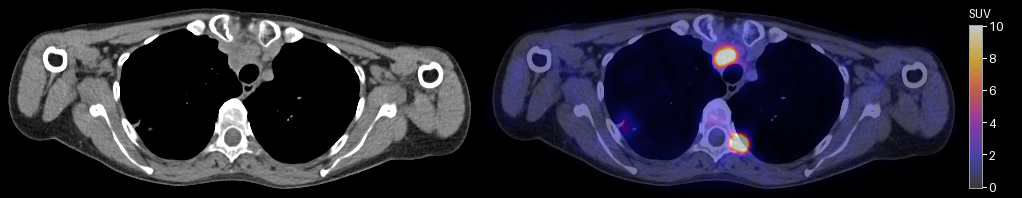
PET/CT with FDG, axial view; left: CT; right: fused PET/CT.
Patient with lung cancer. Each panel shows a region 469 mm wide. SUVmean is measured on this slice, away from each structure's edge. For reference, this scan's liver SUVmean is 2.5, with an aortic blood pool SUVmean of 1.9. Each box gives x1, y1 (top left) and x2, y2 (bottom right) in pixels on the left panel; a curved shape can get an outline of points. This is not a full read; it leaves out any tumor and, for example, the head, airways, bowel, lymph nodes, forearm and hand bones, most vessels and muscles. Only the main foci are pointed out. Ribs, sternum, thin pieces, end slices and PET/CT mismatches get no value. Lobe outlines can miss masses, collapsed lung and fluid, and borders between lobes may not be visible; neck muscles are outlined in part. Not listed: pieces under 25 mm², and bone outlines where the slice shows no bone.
Thoracic level.
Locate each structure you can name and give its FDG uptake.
| Structure | Location | Uptake |
|---|---|---|
| right lower lobe | x1=141 y1=135 x2=191 y2=158 | - |
| left upper lobe | x1=244 y1=41 x2=358 y2=161 | SUVmean about 0.4, well below the liver |
| right upper lobe | x1=121 y1=30 x2=241 y2=155 | SUVmean about 0.6, well below the liver |
| left deep back muscles | x1=236 y1=155 x2=263 y2=171 | SUVmean about 1.2 |
| right deep back muscles | x1=201 y1=153 x2=227 y2=169 | SUVmean about 1.1 |
| left clavicle | x1=257 y1=21 x2=282 y2=45 | SUVmean about 1.7 |
| right clavicle | x1=208 y1=15 x2=232 y2=40 | SUVmean about 1.7 |
| left humerus | x1=418 y1=62 x2=442 y2=87 | SUVmean about 0.7 |
| right humerus | x1=43 y1=46 x2=66 y2=71 | SUVmean about 1.1 |
| left scapula | outline 385,103 394,103 396,106 395,113 392,116 383,115 378,118 373,123 359,148 350,155 341,158 327,173 322,175 320,172 321,169 330,168 337,158 350,152 359,144 | - |
| right scapula | outline 95,103 100,103 104,108 112,122 116,137 128,155 143,166 150,167 151,172 141,167 136,168 109,131 105,118 91,113 90,107 | - |
| vertebrae (parts of two levels) | x1=219 y1=99 x2=246 y2=117 and outline 219,115 246,118 246,140 257,145 260,152 241,152 232,160 217,149 204,154 205,148 218,140 | - |
| right ribs | x1=187 y1=21 x2=201 y2=34 and x1=144 y1=35 x2=157 y2=43 and x1=118 y1=53 x2=129 y2=66 and x1=113 y1=82 x2=118 y2=100 and x1=122 y1=119 x2=138 y2=146 | - |
| left ribs | x1=288 y1=28 x2=301 y2=41 and x1=329 y1=45 x2=340 y2=54 and x1=355 y1=67 x2=363 y2=83 and x1=356 y1=99 x2=363 y2=120 and x1=246 y1=125 x2=253 y2=137 and x1=330 y1=136 x2=346 y2=155 | - |
Focal uptake at the edge of the spine, at x1=244 y1=131 x2=267 y2=154: peak over SUV 10, where the scale ends. Focal uptake in the chest, near the midline, next to the right upper lobe, at x1=228 y1=43 x2=255 y2=69: peak over SUV 10, where the scale ends.